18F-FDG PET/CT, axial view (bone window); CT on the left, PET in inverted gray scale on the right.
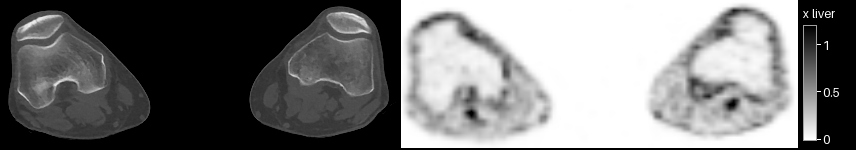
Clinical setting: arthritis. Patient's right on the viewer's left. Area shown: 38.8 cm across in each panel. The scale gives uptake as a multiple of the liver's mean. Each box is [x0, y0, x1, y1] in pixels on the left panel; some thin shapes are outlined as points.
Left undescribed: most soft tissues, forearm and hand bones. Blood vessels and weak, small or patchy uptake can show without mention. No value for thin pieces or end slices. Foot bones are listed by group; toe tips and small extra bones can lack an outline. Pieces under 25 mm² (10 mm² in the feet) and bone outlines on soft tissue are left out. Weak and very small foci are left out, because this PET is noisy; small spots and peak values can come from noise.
Level of the knees.
[{"structure": "left femur", "location": "[287, 32, 375, 98]", "uptake": "mean uptake 0.1 times the liver's"}, {"structure": "right femur", "location": "[18, 32, 106, 109]", "uptake": "mean uptake 0.1 times the liver's"}, {"structure": "left patella", "location": "[327, 10, 370, 34]", "uptake": "mean uptake 0.2 times the liver's"}, {"structure": "right patella", "location": "[17, 15, 63, 40]", "uptake": "mean uptake 0.2 times the liver's"}]
Focal uptake in the right knee region, at [65, 109, 75, 119]: peak above 1.2 times the liver's mean, the top of the scale. A blood vessel, other physiologic uptake, inflammation or a lesion can look like this.